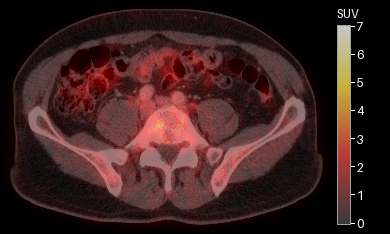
[18F]FDG PET/CT, transverse slice; PET fused with CT.
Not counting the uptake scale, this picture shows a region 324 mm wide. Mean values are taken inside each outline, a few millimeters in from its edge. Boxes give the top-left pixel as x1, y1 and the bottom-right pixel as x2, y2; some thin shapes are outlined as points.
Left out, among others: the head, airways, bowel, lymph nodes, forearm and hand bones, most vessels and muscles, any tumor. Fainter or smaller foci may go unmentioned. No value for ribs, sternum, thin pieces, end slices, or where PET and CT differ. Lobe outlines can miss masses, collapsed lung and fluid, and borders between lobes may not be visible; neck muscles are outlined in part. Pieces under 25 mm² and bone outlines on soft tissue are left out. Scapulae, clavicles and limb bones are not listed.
Pelvic level.
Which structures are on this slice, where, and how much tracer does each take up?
Left iliac artery: x1=171 y1=91 x2=186 y2=103. Right iliac artery: x1=139 y1=85 x2=153 y2=100. Left iliac vein: x1=156 y1=96 x2=184 y2=110. The right iliac vein is at x1=139 y1=101 x2=152 y2=117. The left deep back muscles are at x1=174 y1=170 x2=209 y2=206, SUVmean 0.8. The right deep back muscles are at x1=125 y1=165 x2=163 y2=206, SUVmean 0.7. Left gluteus medius, outline 293,128 298,128 294,144 266,172 250,180 233,180 234,171 245,159, SUVmean 0.8. Right gluteus medius outline 39,136 92,165 100,174 100,183 91,183 67,172 39,144: SUVmean 0.7. The left psoas is at x1=196 y1=101 x2=235 y2=138, SUVmean 0.9. The left iliacus is at outline 279,108 280,115 267,132 244,143 228,144 228,139 241,131 269,121, SUVmean 0.6. Right psoas x1=98 y1=101 x2=138 y2=140: SUVmean 0.9. Right iliacus x1=65 y1=133 x2=103 y2=147: SUVmean 0.7. Left hip bone, outline 290,96 303,102 303,120 247,153 233,168 216,197 211,178 225,153 231,147 252,144 269,133 281,118, SUVmean 1.3. Right hip bone outline 36,105 43,108 53,129 65,141 84,150 107,150 110,166 121,179 120,194 111,194 101,173 83,155 31,129 28,113: SUVmean 1.3. Sacrum, x1=108 y1=148 x2=127 y2=164 and x1=207 y1=147 x2=221 y2=164, SUVmean 1.1. Vertebra x1=128 y1=108 x2=206 y2=149 and outline 151,151 155,151 158,160 170,170 181,151 192,158 193,166 187,164 171,169 170,189 165,189 167,173 160,166 142,164: SUVmean 2.4.